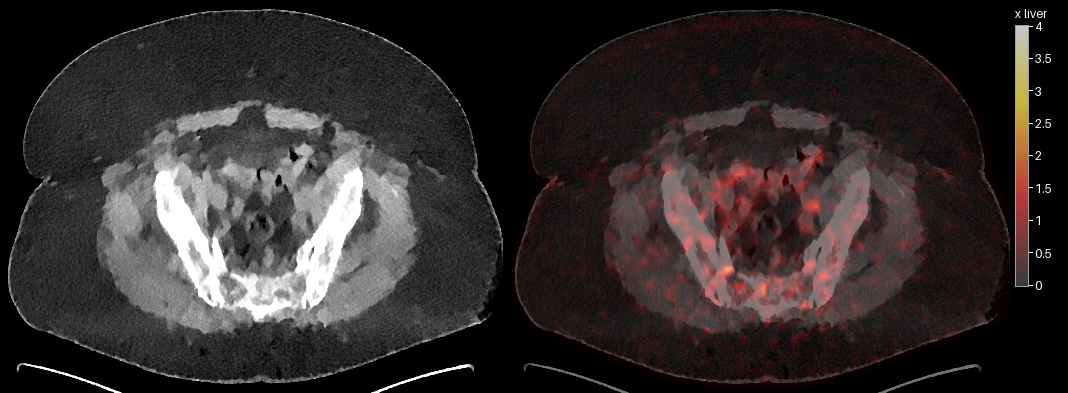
18F-FDG PET/CT, axial slice; left: CT; right: fused PET/CT.
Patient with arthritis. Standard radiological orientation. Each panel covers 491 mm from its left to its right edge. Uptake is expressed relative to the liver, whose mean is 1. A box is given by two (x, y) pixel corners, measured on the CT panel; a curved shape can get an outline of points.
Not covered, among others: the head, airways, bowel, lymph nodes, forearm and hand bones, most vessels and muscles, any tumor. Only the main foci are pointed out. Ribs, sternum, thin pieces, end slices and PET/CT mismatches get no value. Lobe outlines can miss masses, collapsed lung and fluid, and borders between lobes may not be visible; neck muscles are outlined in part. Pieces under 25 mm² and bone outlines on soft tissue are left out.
The slice passes through the pelvis.
The left iliac artery is at (302, 184)-(310, 193). Right iliac artery at (202, 170)-(213, 191). Left iliac vein: (294, 190)-(308, 211). Right iliac vein at (209, 183)-(227, 209). The left paraspinal muscles are at (282, 312)-(291, 319). The right paraspinal muscles are at (229, 307)-(250, 322). The left gluteus maximus is at (315, 260)-(407, 320), about 0.2 x liver. Right gluteus maximus, (105, 257)-(218, 328), about 0.2 x liver. The left gluteus medius is at (342, 177)-(411, 269), about 0.2 x liver. The right gluteus medius is at (106, 189)-(182, 269), about 0.2 x liver. Left gluteus minimus (357, 173)-(385, 234): about 0.1 x liver. Right gluteus minimus (137, 175)-(171, 245): about 0.2 x liver. The left iliopsoas muscle is at (306, 149)-(359, 219), about 0.2 x liver. Right iliopsoas muscle, (155, 153)-(204, 216), about 0.3 x liver. Left iliac bone (309, 169)-(363, 305): about 0.4 x liver. Right iliac bone outline (158, 173) (168, 174) (174, 195) (206, 240) (216, 282) (216, 299) (212, 305) (198, 294) (177, 245) (158, 218) (155, 190): about 0.5 x liver. The sacrum is at (212, 245)-(311, 319), about 0.5 x liver.